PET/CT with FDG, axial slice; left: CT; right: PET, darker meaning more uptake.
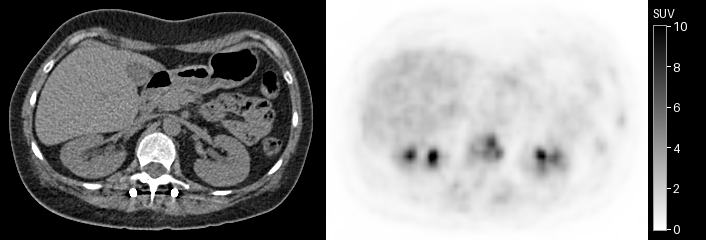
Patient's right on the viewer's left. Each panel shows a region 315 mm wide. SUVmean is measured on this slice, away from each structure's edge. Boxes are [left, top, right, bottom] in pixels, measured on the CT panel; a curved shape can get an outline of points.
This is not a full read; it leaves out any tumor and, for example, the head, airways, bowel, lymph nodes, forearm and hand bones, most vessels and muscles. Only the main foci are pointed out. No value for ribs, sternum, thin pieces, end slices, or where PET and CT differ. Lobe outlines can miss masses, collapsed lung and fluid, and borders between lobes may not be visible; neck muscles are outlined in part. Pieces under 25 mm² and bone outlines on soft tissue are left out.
Abdominal level.
Anatomy and uptake:
Gallbladder: [127, 63, 143, 80]
Left kidney: [194, 135, 250, 186]; SUVmean about 2.6
Right kidney: [60, 133, 125, 177]; SUVmean about 3.5
Liver: [35, 41, 159, 145]; SUVmean about 2.2
Pancreas: [154, 86, 197, 109]; SUVmean about 1.5
Stomach: [171, 46, 257, 92]; SUVmean about 1.0
Aorta: [163, 115, 180, 135]; SUVmean about 1.8
Inferior vena cava: [140, 113, 153, 120]
Left deep back muscles: [157, 189, 217, 214]; SUVmean about 1.3
Right deep back muscles: [91, 186, 146, 209]; SUVmean about 1.3
Vertebra: [137, 133, 174, 168] and outline 141,173 145,173 154,180 160,176 168,175 186,186 170,180 166,183 158,183 154,190 153,199 151,199 151,186 146,182 141,182 139,177 136,179 132,177; SUVmean about 4.3
Right ribs: [44, 61, 53, 71] and [30, 92, 36, 103] and [32, 143, 40, 157] and [83, 184, 99, 188]
Left ribs: [284, 72, 291, 82] and [292, 112, 297, 125] and [269, 159, 282, 172] and [214, 190, 231, 194]
Increased uptake in or close to the left kidney lies at [208, 148, 236, 172]; peak over SUV 10, where the scale ends. Increased uptake in or close to the right kidney lies at [75, 146, 90, 163] and [100, 148, 114, 168]; highest among them: peak over SUV 10, where the scale ends.